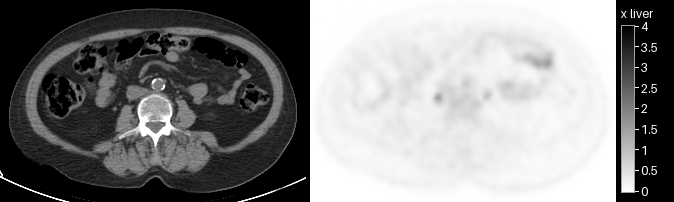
[18F]FDG PET/CT, axial slice; left: CT; right: PET, darker meaning more uptake.
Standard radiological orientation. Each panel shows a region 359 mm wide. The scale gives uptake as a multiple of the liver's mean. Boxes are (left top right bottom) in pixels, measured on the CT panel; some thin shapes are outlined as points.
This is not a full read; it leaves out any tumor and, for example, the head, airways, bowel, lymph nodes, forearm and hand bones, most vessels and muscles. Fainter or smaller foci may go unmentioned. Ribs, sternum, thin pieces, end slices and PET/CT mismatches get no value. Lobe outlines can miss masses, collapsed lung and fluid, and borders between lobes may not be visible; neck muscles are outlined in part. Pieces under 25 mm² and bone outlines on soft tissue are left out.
Abdominal level.
[{"structure": "aorta", "location": "(151 78 164 91)"}, {"structure": "inferior vena cava", "location": "(127 86 145 99)"}, {"structure": "left deep back muscles", "location": "(161 136 206 171)", "uptake": "mean uptake 0.3 times the liver's"}, {"structure": "right deep back muscles", "location": "(106 139 152 173)", "uptake": "mean uptake 0.3 times the liver's"}, {"structure": "left psoas", "location": "(176 100 193 127)", "uptake": "mean uptake 0.2 times the liver's"}, {"structure": "right psoas", "location": "(117 106 133 130)", "uptake": "mean uptake 0.3 times the liver's"}, {"structure": "vertebra", "location": "outline 151,95 163,97 169,102 171,115 168,121 177,130 159,135 155,146 148,133 120,137 139,125 139,104", "uptake": "mean uptake 0.7 times the liver's"}]